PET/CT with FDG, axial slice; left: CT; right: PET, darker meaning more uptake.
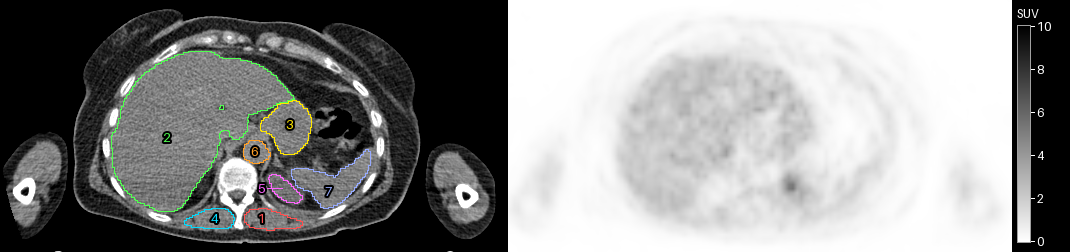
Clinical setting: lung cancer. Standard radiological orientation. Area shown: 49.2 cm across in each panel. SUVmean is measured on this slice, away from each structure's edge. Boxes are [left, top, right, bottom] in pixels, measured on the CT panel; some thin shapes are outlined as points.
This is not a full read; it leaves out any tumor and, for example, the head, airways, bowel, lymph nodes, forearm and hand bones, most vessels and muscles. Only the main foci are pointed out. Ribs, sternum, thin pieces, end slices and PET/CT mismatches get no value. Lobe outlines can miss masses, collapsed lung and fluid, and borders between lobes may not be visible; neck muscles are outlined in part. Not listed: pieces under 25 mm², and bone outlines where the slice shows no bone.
Abdominal level.
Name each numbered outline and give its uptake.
1: left deep back muscles, SUVmean 1.0
2: liver, SUVmean 2.2
3: stomach, SUVmean 2.0
4: right deep back muscles, SUVmean 1.5
5: left kidney, SUVmean 3.6
6: aorta, SUVmean 1.7
7: spleen, SUVmean 1.3
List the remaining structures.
Left adrenal gland: [274, 158, 280, 167]
Right adrenal gland: [214, 148, 222, 163]
Inferior vena cava: [220, 131, 228, 139]
Left humerus: [456, 183, 477, 207]; SUVmean 0.8
Right humerus: [13, 177, 34, 204]; SUVmean 0.8
Vertebrae (parts of two levels): outline 231,160 242,160 254,169 256,187 251,192 253,200 243,200 248,194 245,188 234,187 226,190 221,183 224,164 and [220, 189, 231, 202] and [221, 200, 251, 228]
Right ribs: [154, 44, 176, 62] and [121, 78, 133, 96] and [111, 109, 117, 125] and [103, 140, 108, 156] and [112, 178, 123, 196] and [149, 212, 170, 220]
Left ribs: [326, 58, 340, 73] and [354, 81, 367, 96] and [372, 112, 380, 127] and [377, 138, 382, 156] and [363, 174, 374, 191] and [320, 206, 344, 217]
On PET there is increased uptake at [278, 180, 287, 191], in or next to the left kidney (peak SUV 5.4 in this picture).